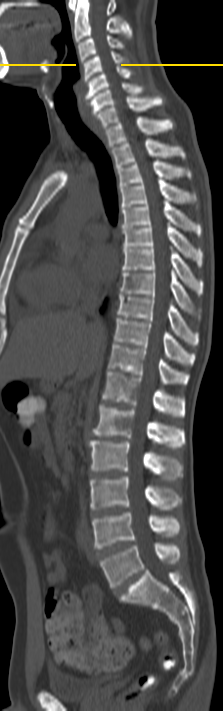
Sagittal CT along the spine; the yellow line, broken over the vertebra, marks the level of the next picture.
Level: C4.
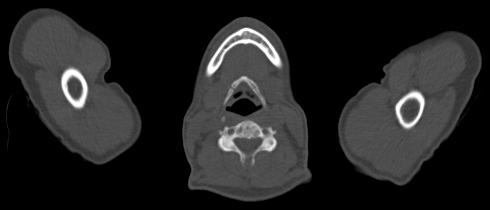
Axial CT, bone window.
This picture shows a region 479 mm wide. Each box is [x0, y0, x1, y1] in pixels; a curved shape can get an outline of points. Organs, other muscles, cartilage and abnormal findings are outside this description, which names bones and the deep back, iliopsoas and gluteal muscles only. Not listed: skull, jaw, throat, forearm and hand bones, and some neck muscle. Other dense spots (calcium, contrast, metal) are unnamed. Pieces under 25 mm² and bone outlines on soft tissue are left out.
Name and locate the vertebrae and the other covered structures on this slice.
[{"structure": "C4 vertebra", "location": "[219, 121, 276, 164]"}, {"structure": "left humerus", "location": "[395, 89, 424, 130]"}, {"structure": "right humerus", "location": "[61, 65, 88, 110]"}]